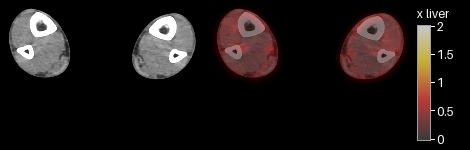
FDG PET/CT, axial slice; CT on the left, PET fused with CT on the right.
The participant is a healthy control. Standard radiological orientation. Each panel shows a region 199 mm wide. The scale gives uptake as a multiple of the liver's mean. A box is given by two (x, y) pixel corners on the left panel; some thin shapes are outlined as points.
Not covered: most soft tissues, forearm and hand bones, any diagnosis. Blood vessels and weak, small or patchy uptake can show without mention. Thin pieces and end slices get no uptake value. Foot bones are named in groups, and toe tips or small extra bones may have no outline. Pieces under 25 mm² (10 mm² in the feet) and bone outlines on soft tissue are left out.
Lower legs.
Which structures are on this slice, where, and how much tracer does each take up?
Left fibula at (169, 49)-(186, 62). The right fibula is at (17, 45)-(33, 59). Left tibia, (149, 16)-(176, 40), mean uptake 0.1 times the liver's. Right tibia, (29, 12)-(56, 37), mean uptake 0.1 times the liver's.